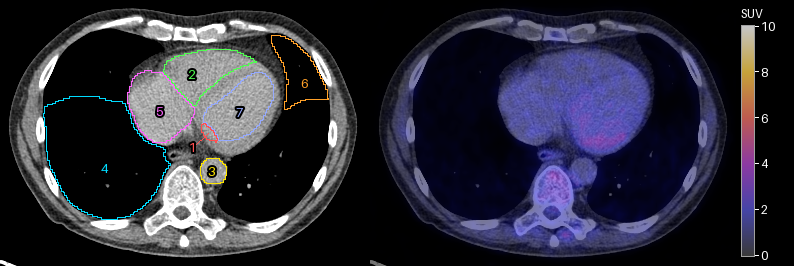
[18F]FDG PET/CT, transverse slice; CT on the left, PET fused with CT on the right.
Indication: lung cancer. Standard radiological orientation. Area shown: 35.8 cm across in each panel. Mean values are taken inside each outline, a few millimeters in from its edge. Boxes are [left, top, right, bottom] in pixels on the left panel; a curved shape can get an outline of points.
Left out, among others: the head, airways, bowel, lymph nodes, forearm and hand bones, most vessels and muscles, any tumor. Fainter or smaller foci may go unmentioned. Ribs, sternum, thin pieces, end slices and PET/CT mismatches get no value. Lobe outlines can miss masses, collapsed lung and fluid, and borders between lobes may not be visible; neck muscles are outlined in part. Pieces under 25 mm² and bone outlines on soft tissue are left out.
The slice passes through the chest.
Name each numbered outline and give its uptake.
1: left atrium
2: right ventricle, SUVmean 1.4
3: aorta, SUVmean 1.4
4: right lower lobe, SUVmean 0.4
5: right atrium, SUVmean 1.5
6: left upper lobe, SUVmean 0.3
7: left ventricle, SUVmean 1.9
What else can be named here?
Left lower lobe: [218, 100, 328, 220]; SUVmean 0.5
Right middle lobe: [44, 30, 159, 105]; SUVmean 0.3
Myocardium: outline 252,63 263,64 276,73 282,86 282,102 270,129 259,142 240,151 224,151 217,141 239,140 250,135 264,119 274,100 271,78 262,71 247,74 230,91 206,107 202,120 195,106 221,78; SUVmean 2.0
Inferior vena cava: [161, 133, 179, 145]
Left deep back muscles: [189, 230, 246, 248]; SUVmean 1.3
Right deep back muscles: [127, 229, 177, 245]; SUVmean 1.2
Sternum: [172, 27, 197, 40]
Vertebrae (parts of two levels): [144, 166, 220, 239] and [181, 235, 186, 245]; SUVmean 2.2
Right ribs: [97, 23, 113, 29] and [40, 58, 56, 89] and [37, 118, 45, 142] and [46, 169, 57, 195] and [94, 220, 128, 228]
Left ribs: [257, 26, 266, 31] and [314, 52, 331, 86] and [328, 121, 336, 146] and [314, 167, 325, 191] and [246, 217, 285, 232] and [216, 219, 225, 227]